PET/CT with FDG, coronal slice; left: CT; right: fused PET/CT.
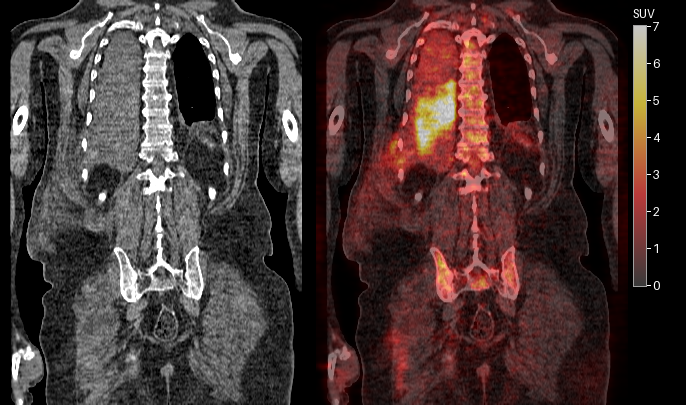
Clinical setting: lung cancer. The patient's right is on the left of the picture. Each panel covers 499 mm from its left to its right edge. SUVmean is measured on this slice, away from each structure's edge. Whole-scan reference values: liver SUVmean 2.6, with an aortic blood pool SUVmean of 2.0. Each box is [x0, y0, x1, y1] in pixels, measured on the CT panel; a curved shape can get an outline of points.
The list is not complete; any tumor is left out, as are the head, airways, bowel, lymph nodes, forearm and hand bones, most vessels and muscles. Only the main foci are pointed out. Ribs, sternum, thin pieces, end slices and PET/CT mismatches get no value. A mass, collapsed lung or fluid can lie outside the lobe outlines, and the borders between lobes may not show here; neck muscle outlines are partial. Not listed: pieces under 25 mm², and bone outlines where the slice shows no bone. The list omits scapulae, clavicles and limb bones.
The plane lies in the back part of the trunk.
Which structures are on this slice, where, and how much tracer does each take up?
On this slice:
Left lower lobe: [172, 39, 213, 125]; SUVmean 0.6, well below the liver
Left upper lobe: [183, 34, 201, 50]
Spleen: [202, 139, 213, 147]
Left deep back muscles: [162, 178, 199, 265] and [160, 9, 179, 31]; SUVmean 1.0
Right deep back muscles: [116, 187, 156, 267] and [133, 7, 154, 29]; SUVmean 0.9
Left gluteus maximus: [190, 261, 258, 398]; SUVmean 0.6
Right gluteus maximus: [75, 272, 134, 404]; SUVmean 1.0
Left gluteus medius: [202, 253, 209, 265]
Right gluteus medius: [105, 253, 119, 290]; SUVmean 0.7
Left hip bone: [185, 246, 202, 299]; SUVmean 2.5
Right hip bone: [114, 247, 135, 301]; SUVmean 3.1
Sacrum: [135, 259, 190, 299]; SUVmean 2.0
Vertebrae (parts of 16 levels): [154, 4, 158, 10] and [155, 17, 159, 25] and [136, 22, 141, 29] and [175, 24, 177, 27] and [146, 28, 168, 36] and [146, 37, 153, 46] and [161, 37, 169, 46] and [149, 51, 155, 53] and [144, 54, 165, 68] and [143, 69, 167, 81] and [143, 82, 168, 96] and [142, 97, 169, 111] and [143, 112, 171, 128] and [141, 129, 171, 145] and [141, 148, 171, 162] and outline 166,167 174,175 165,178 163,190 156,188 149,192 149,184 151,182 143,177 142,179 135,177 140,172 150,169 156,178 159,176 164,178 and [180, 172, 182, 175] and [142, 187, 146, 194] and [169, 187, 171, 190] and [155, 197, 159, 211] and [155, 216, 162, 230] and [157, 234, 160, 246] and [157, 247, 162, 258]; SUVmean 3.2
Right ribs: [108, 21, 135, 31] and [140, 36, 145, 42] and [100, 39, 107, 46] and [94, 54, 99, 63] and [91, 69, 95, 80] and [90, 90, 93, 102] and [86, 112, 91, 125] and [82, 139, 85, 151] and [82, 169, 86, 179] and [99, 193, 105, 200]
Left ribs: [169, 36, 178, 42] and [199, 37, 208, 48] and [167, 51, 169, 57] and [208, 54, 213, 63] and [213, 69, 217, 80] and [214, 88, 218, 98] and [218, 109, 221, 121] and [222, 131, 225, 143] and [172, 152, 176, 160] and [224, 163, 227, 173] and [208, 187, 215, 198]
An area of increased uptake lies in the chest, right of the midline, covering [98, 79, 140, 153]; peak above SUV 7, the top of the scale. A focus of increased uptake lies in the lower chest or upper abdomen, right of the midline, at [76, 142, 78, 147]; peak SUV 4.3 in this picture.